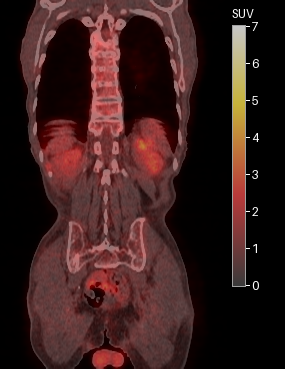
FDG PET/CT, coronal slice; fused image.
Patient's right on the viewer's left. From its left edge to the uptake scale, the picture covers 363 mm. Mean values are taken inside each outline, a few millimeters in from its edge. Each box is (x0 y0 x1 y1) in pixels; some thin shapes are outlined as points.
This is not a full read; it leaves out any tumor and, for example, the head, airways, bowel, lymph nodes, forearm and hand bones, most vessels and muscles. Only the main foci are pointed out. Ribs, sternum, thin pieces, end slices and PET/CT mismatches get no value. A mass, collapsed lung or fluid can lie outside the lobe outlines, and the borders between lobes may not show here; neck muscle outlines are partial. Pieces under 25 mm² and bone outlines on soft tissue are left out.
The plane lies in the back part of the trunk.
Left kidney (132 137 161 169): SUVmean 2.4. The right kidney is at (57 150 78 164), SUVmean 2.4. Liver (48 127 72 153): SUVmean 1.8. Left lower lobe, (120 17 177 149), SUVmean 0.4. Right lower lobe (36 19 89 141): SUVmean 0.3. The spleen is at (140 120 169 156), SUVmean 1.7. The left deep back muscles are at (109 174 138 244) and (109 2 123 18), SUVmean 0.7. The right deep back muscles are at (71 172 102 244) and (87 2 102 18), SUVmean 0.7. Left gluteus maximus (131 249 181 362): SUVmean 0.7. Right gluteus maximus, (35 240 87 359), SUVmean 0.7. Left gluteus medius (143 225 161 257): SUVmean 0.8. Right gluteus medius: (62 232 67 241). The left ilium is at (127 217 145 271), SUVmean 1.2. Right ilium, (67 221 83 271), SUVmean 1.1. Sacrum, (76 238 131 271), SUVmean 1.2. The left scapula is at outline 150,0 157,6 162,7 170,6 172,0 181,0 179,5 173,9 171,18 178,37 181,54 183,91 181,91 178,83 180,60 178,43 173,33 171,21 168,13 157,8, SUVmean 0.9. Right scapula, outline 41,0 48,0 49,2 53,2 54,4 60,2 61,0 64,1 62,5 57,6 51,11 47,20 44,22 44,29 39,43 37,61 35,63 35,52 37,50 38,39 45,19 48,16 48,9 41,5, SUVmean 0.8. The vertebrae (parts of 14 levels) are at (104 6 106 10) and (98 11 112 20) and (120 11 124 14) and (95 21 102 29) and (107 21 114 36) and (96 32 100 38) and (92 37 116 53) and (91 54 117 68) and (91 69 117 83) and (91 84 119 100) and (91 99 120 119) and (90 118 122 136) and (93 142 100 154) and (112 142 117 153) and (93 159 98 171) and (113 159 117 171) and (99 161 102 166) and (101 169 109 183) and (122 169 127 175) and (103 191 106 203) and (103 210 106 220) and (103 223 106 233), SUVmean 1.9. Right ribs: (57 13 64 18) and (81 17 92 27) and (45 30 55 42) and (38 54 44 66) and (35 75 39 89) and (33 97 36 111) and (34 122 36 134) and (40 150 42 160) and (49 170 51 175). The left ribs are at outline 135,11 147,11 148,13 153,13 161,22 161,25 152,18 148,18 147,16 143,16 142,14 137,14 and (115 19 124 29) and (113 34 117 44) and (165 37 171 50) and (170 60 175 72) and (173 81 178 96) and (176 103 180 119) and (178 129 180 143) and (173 157 176 168).